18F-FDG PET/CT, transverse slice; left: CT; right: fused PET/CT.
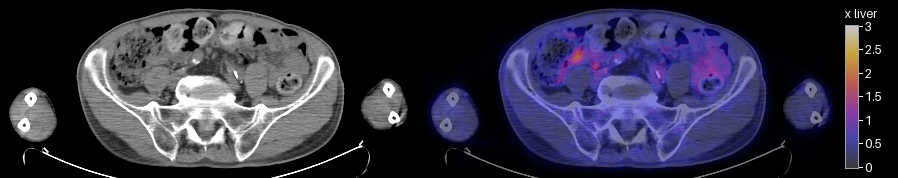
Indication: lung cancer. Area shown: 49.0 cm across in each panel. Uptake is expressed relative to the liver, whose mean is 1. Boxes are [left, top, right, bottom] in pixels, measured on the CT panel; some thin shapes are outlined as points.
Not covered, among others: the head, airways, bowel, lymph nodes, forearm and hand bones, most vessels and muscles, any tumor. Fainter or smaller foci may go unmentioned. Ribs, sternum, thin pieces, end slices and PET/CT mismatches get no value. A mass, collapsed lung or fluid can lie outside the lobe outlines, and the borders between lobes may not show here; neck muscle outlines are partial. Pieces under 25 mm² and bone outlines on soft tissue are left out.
Pelvis.
Anatomy and uptake:
- Left iliac artery: [227, 62, 242, 79]
- Right iliac artery: [190, 52, 202, 63]
- Left iliac vein: [225, 73, 238, 89]
- Right iliac vein: [169, 70, 183, 86]
- Left deep back muscles: [209, 144, 232, 161]; mean uptake 0.5 times the liver's
- Right deep back muscles: [179, 142, 200, 161]; mean uptake 0.4 times the liver's
- Left gluteus maximus: [258, 140, 298, 156]; mean uptake 0.4 times the liver's
- Right gluteus maximus: [124, 138, 154, 157]
- Left gluteus medius: [266, 83, 334, 140]; mean uptake 0.3 times the liver's
- Right gluteus medius: outline 86,83 119,111 138,122 146,130 147,139 123,135 102,124 85,94; mean uptake 0.4 times the liver's
- Left psoas: [243, 65, 266, 95]; mean uptake 0.3 times the liver's
- Left iliacus: outline 308,83 305,93 293,102 280,106 270,106 264,102 267,98 280,99 295,94
- Right iliopsoas: [122, 67, 168, 104]; mean uptake 0.4 times the liver's
- Left ilium: outline 320,57 328,57 333,63 329,78 313,96 272,123 253,151 239,160 235,151 236,139 254,123 260,107 281,108 298,100 312,85; mean uptake 0.5 times the liver's
- Right ilium: outline 96,49 105,52 105,78 119,98 136,107 144,107 153,102 152,109 156,119 173,134 176,141 173,159 156,148 148,130 137,117 96,86 85,65 88,55; mean uptake 0.5 times the liver's
- Sacrum: [153, 94, 258, 151]; mean uptake 0.6 times the liver's
- Vertebra: [187, 76, 216, 87]